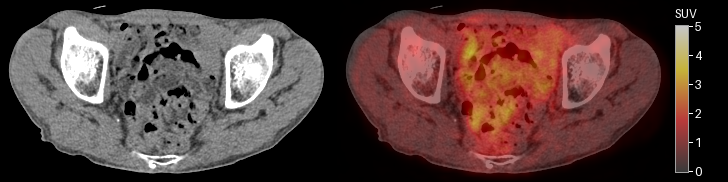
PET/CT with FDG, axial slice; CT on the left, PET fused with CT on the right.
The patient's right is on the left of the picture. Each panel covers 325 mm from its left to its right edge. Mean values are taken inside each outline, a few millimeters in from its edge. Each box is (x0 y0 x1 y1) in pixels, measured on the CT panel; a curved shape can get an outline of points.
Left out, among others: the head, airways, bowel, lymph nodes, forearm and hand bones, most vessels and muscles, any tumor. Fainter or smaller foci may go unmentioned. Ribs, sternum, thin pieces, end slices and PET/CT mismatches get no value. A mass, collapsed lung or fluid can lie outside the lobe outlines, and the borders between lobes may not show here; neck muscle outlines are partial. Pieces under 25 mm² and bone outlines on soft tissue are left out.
The slice passes through the pelvis.
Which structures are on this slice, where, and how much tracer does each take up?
[{"structure": "left external iliac or femoral artery", "location": "(226 30 234 36)"}, {"structure": "right external iliac artery", "location": "(111 30 116 36)"}, {"structure": "left external iliac vein", "location": "(222 36 230 47)"}, {"structure": "right external iliac vein", "location": "(112 36 121 50)"}, {"structure": "left gluteus maximus", "location": "(198 113 294 160)", "uptake": "mean SUV 0.7"}, {"structure": "right gluteus maximus", "location": "outline 31,104 79,114 108,131 130,151 136,163 112,160 58,140", "uptake": "mean SUV 0.7"}, {"structure": "left gluteus medius", "location": "outline 305,51 306,53 310,54 313,57 314,61 316,62 316,66 318,67 318,83 316,84 316,89 314,90 314,93 311,96 310,100 308,101 308,103 304,107 302,107 299,110 297,110 294,113 288,113 287,112 284,113 272,113 271,115 270,113 266,113 263,112 262,110 260,110 259,112 254,113 253,115 251,115 249,113 251,111 261,110 268,102 273,101 274,99 276,99 279,96 281,96 283,93 285,93 286,91 290,90 291,88 293,88 295,85 299,83 300,74 302,73 302,53 304,53", "uptake": "mean SUV 0.6"}, {"structure": "right gluteus medius", "location": "(12 42 54 106)", "uptake": "mean SUV 0.8"}, {"structure": "left gluteus minimus", "location": "outline 288,42 296,48 298,61 293,78 267,100 251,106 279,70", "uptake": "mean SUV 0.7"}, {"structure": "right gluteus minimus", "location": "outline 40,34 48,37 51,63 71,93 55,87 38,70 34,54", "uptake": "mean SUV 0.8"}, {"structure": "left iliopsoas muscle", "location": "(234 22 282 43)", "uptake": "mean SUV 0.9"}, {"structure": "right iliopsoas muscle", "location": "(54 13 108 43)", "uptake": "mean SUV 0.9"}, {"structure": "left iliac bone and acetabulum", "location": "(225 34 273 107)", "uptake": "mean SUV 0.8"}, {"structure": "right iliac bone and acetabulum", "location": "(60 27 108 103)", "uptake": "mean SUV 1.1"}, {"structure": "coccyx or lowest sacrum", "location": "(137 153 181 167)"}]